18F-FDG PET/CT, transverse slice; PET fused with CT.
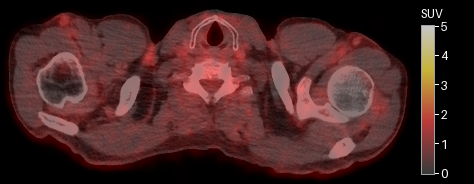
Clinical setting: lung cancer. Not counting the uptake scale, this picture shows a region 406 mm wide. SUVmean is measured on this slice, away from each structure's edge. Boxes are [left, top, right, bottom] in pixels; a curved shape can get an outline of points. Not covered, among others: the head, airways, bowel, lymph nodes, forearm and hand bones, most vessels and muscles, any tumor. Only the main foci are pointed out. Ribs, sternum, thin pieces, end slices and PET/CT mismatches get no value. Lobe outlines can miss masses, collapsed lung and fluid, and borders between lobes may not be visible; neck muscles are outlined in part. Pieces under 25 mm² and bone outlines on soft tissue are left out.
Level of the lower cervical spine.
The left deep back muscles (part) are at [217, 98, 244, 131], SUVmean 0.8. The right deep back muscles (part) are at [173, 95, 202, 126], SUVmean 0.9. The left clavicle is at [272, 62, 295, 113], SUVmean 0.5. Right clavicle [113, 77, 138, 115]: SUVmean 0.6. Left humerus, [327, 65, 373, 119], SUVmean 0.3. The right humerus is at [37, 52, 86, 108], SUVmean 0.5. Left scapula, [295, 79, 349, 122] and [330, 137, 355, 157], SUVmean 1.0. Right scapula [40, 111, 76, 134]: SUVmean 0.7. Vertebra [173, 63, 248, 104]: SUVmean 1.3.